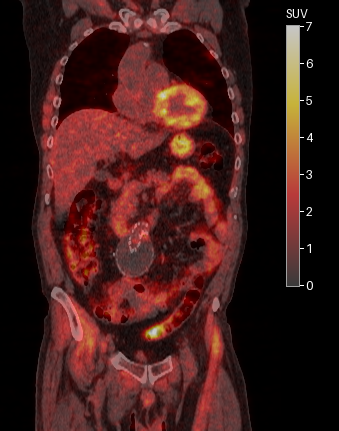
18F-FDG PET/CT, coronal slice; fused image.
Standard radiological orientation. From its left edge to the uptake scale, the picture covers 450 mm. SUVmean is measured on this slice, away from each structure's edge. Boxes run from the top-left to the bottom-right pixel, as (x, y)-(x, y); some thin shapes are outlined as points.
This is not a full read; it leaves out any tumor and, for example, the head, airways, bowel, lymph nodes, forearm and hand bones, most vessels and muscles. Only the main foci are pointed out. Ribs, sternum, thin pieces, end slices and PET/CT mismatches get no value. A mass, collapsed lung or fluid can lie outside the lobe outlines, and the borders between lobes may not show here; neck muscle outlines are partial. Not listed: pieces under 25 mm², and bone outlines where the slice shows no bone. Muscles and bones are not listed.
The plane lies in the middle of the trunk.
Urinary bladder at (136, 352)-(146, 361). Gallbladder: (94, 172)-(101, 179). Liver, (51, 109)-(166, 220) and (123, 161)-(127, 164), SUVmean about 1.9. The left lower lobe is at (228, 129)-(232, 134). Right lower lobe: outline (73, 107) (84, 108) (71, 111) (70, 113) (65, 115) (57, 125) (57, 122) (59, 121) (59, 112) (65, 111) (66, 109) (72, 109). Right middle lobe, (59, 82)-(116, 111), SUVmean about 0.6, well below the liver. The left upper lobe is at (164, 30)-(232, 128), SUVmean about 0.6, well below the liver. The right upper lobe is at (60, 28)-(127, 89), SUVmean about 0.5, well below the liver. The pancreas is at (116, 180)-(138, 218) and (147, 171)-(168, 185), SUVmean about 2.2, above the liver. Stomach, (169, 133)-(194, 158), SUVmean about 4.2, well above the liver. The myocardium is at outline (171, 84) (189, 84) (201, 92) (207, 103) (206, 113) (201, 121) (194, 125) (181, 126) (180, 128) (163, 125) (159, 121) (153, 107) (162, 109) (169, 119) (174, 122) (187, 122) (197, 116) (202, 108) (200, 99) (187, 89) (178, 89) (170, 95) (164, 95) (162, 93) (164, 88), SUVmean about 3.7, above the liver. The right atrium is at (111, 84)-(148, 123), SUVmean about 1.6, below the liver. Left ventricle (155, 90)-(201, 121): SUVmean about 2.8, above the liver. The right ventricle is at (147, 109)-(157, 121). The aorta is at (118, 43)-(158, 102) and (118, 221)-(152, 276), SUVmean about 1.1, below the liver. Left external iliac or femoral artery at outline (184, 343) (188, 345) (191, 350) (194, 364) (196, 365) (197, 372) (194, 374) (192, 372) (192, 367) (188, 356) (186, 355) (186, 350) (183, 348). The right iliac artery is at (106, 334)-(110, 340). Left femoral vein (180, 349)-(191, 376): SUVmean about 1.3, below the liver. Right external iliac or femoral vein at (108, 339)-(114, 351). The portal and splenic vein is at (133, 180)-(152, 190) and (108, 156)-(115, 162). Pulmonary artery (146, 64)-(166, 83): SUVmean about 1.3, below the liver.
There is also increased uptake at (199, 182)-(207, 192), (186, 169)-(191, 171) and (195, 186)-(198, 188) (highest among them: peak SUV 4.7 in this picture), outside the named organs. Uptake is also increased at (145, 324)-(163, 336) (peak over SUV 7, where the scale ends).